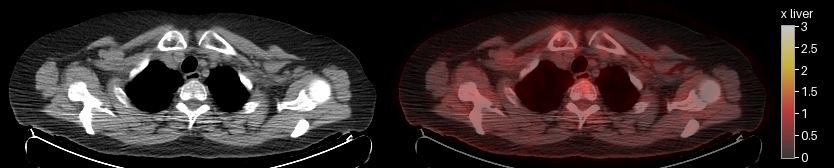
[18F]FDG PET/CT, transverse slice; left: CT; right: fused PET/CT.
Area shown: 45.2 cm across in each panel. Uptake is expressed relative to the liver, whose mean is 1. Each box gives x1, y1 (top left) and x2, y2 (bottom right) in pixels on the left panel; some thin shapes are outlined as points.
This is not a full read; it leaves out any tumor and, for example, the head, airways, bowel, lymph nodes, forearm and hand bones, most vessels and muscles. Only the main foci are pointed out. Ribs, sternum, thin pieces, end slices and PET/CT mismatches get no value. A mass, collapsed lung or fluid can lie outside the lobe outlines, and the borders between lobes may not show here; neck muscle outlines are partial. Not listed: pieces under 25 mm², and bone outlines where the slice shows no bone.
Level of the thoracic inlet.
Left upper lobe x1=208 y1=67 x2=246 y2=110: mean uptake 0.2 times the liver's. The right upper lobe is at x1=128 y1=62 x2=182 y2=111, mean uptake 0.2 times the liver's. Left deep back muscles x1=196 y1=114 x2=218 y2=132: mean uptake 0.4 times the liver's. Right deep back muscles x1=165 y1=111 x2=187 y2=131: mean uptake 0.4 times the liver's. The left clavicle is at x1=201 y1=33 x2=236 y2=55. The right clavicle is at x1=156 y1=32 x2=185 y2=51, mean uptake 0.6 times the liver's. Left humerus x1=305 y1=78 x2=330 y2=106: mean uptake 0.2 times the liver's. Left scapula, x1=278 y1=89 x2=314 y2=113 and x1=292 y1=118 x2=309 y2=136, mean uptake 0.5 times the liver's. Right scapula outline 78,82 85,84 88,91 103,102 101,106 107,105 111,112 93,110 90,121 92,133 86,130 79,118 83,104 72,100 68,94 68,89: mean uptake 0.6 times the liver's. Vertebrae (parts of two levels), x1=180 y1=81 x2=206 y2=100 and x1=178 y1=103 x2=185 y2=108 and x1=177 y1=106 x2=207 y2=127, mean uptake 0.9 times the liver's. Right ribs: x1=131 y1=60 x2=147 y2=77 and x1=115 y1=88 x2=127 y2=105. Left ribs at x1=240 y1=75 x2=251 y2=89 and x1=244 y1=102 x2=255 y2=112.